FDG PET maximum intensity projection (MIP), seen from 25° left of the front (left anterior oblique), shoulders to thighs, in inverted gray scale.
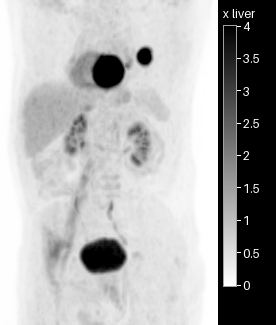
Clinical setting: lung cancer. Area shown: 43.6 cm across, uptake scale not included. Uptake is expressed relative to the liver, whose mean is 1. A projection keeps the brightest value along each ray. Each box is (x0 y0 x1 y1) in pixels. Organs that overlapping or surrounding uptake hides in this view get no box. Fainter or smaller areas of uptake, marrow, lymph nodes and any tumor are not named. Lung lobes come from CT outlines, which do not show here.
Organs that stand out:
Heart: (60 49 127 93); peak above the display maximum of 4 x liver
Liver: (20 80 108 160); around 1.1 on the scale as projected
Spleen: (127 84 170 125); around 0.7 on the scale as projected
Right kidney: (61 107 91 158); up to 3.0 x liver
Left kidney: (120 117 154 170); up to 2.7 x liver
Bladder: (77 237 128 275); peak above the display maximum of 4 x liver
Focal uptake in the left lung field, in or next to the lower lobe of the left lung, at (136 48 153 67): peak above the display maximum of 4 x liver. Focal uptake in the chest, right of the midline, at (99 52 105 58): peak above the display maximum of 4 x liver. Focal uptake in the chest, left of the midline, at (124 57 132 69): up to 2.3 x liver. Focal uptake over the right iliopsoas muscle, at (51 244 60 258): up to 2.1 x liver.